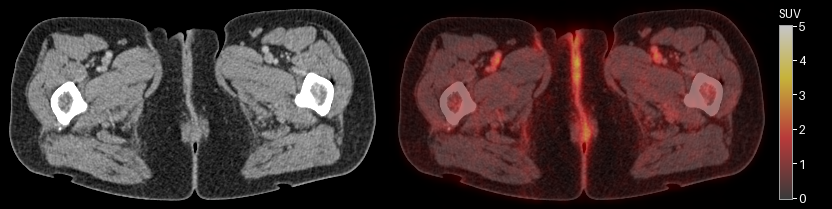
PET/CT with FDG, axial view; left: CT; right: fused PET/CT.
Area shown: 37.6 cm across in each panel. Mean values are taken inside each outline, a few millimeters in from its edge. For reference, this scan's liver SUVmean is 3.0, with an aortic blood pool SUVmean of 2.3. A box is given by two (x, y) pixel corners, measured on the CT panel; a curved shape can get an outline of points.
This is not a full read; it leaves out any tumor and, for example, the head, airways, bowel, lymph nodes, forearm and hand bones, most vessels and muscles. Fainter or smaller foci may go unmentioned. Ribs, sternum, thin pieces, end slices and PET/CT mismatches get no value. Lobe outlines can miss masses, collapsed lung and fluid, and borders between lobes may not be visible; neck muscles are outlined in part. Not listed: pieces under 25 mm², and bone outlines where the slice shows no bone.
Upper thighs.
| Structure | Location | Uptake |
|---|---|---|
| left gluteus maximus | (249, 126)-(337, 176) | mean SUV 0.5 |
| right gluteus maximus | (44, 135)-(145, 181) | mean SUV 0.6 |
| left femur | (295, 73)-(333, 115) | mean SUV 0.9 |
| right femur | (51, 82)-(87, 124) | mean SUV 0.9 |